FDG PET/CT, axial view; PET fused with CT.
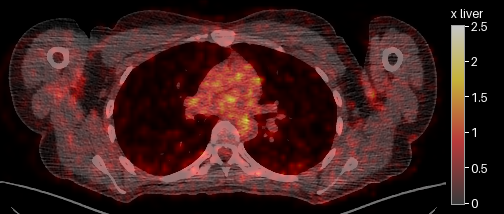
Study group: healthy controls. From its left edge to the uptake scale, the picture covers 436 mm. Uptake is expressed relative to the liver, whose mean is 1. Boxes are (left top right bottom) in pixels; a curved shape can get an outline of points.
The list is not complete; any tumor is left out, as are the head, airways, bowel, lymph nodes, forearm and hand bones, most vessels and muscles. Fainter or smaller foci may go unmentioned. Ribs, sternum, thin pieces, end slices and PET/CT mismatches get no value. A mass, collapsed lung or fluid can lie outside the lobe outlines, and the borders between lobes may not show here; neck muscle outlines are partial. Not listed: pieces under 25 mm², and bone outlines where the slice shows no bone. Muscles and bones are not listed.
Chest.
[{"structure": "left lower lobe", "location": "(244 126 332 174)", "uptake": "mean uptake 0.3 times the liver's"}, {"structure": "right lower lobe", "location": "(118 117 217 174)", "uptake": "mean uptake 0.3 times the liver's"}, {"structure": "left upper lobe", "location": "(233 43 335 139)", "uptake": "mean uptake 0.2 times the liver's"}, {"structure": "right upper lobe", "location": "(114 42 229 137)", "uptake": "mean uptake 0.2 times the liver's"}, {"structure": "left atrium", "location": "(226 101 238 108)"}, {"structure": "aorta", "location": "(207 68 229 90) and (240 120 259 139)", "uptake": "mean uptake 1.0 times the liver's"}, {"structure": "pulmonary artery", "location": "(231 60 256 92) and (186 101 215 114) and (217 98 228 103) and (271 123 276 129)", "uptake": "mean uptake 1.0 times the liver's"}]